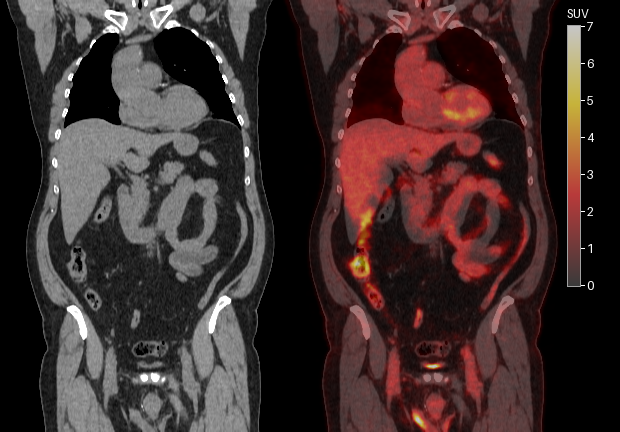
PET/CT with FDG, coronal slice; left: CT; right: fused PET/CT.
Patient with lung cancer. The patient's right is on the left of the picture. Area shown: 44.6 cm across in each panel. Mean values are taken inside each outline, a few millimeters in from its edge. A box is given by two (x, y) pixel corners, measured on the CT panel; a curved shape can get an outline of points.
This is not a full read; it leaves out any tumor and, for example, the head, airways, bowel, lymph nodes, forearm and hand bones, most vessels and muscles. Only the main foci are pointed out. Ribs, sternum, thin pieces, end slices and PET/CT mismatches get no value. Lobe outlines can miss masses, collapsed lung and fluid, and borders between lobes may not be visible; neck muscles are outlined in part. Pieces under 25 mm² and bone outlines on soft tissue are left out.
The plane lies in the middle of the trunk.
Liver (57, 119)-(180, 244): mean SUV 2.2 outside the focus. The middle lobe of the right lung is at (65, 89)-(119, 123), mean SUV 0.8. Upper lobe of the left lung, (154, 26)-(238, 123), mean SUV 0.5. Upper lobe of the right lung (70, 33)-(117, 92): mean SUV 0.5. Pancreas (129, 185)-(147, 219) and (161, 163)-(183, 183): mean SUV 1.6. Stomach with its contents (173, 133)-(199, 155): mean SUV 1.7. The heart muscle is at outline (176, 84) (192, 87) (205, 101) (207, 113) (202, 120) (190, 127) (167, 127) (157, 118) (157, 115) (163, 115) (170, 121) (183, 124) (184, 122) (192, 121) (200, 113) (198, 101) (191, 93) (185, 90) (176, 90) (167, 99) (162, 99) (164, 89), mean SUV 1.9. The right atrium is at (117, 101)-(153, 128), mean SUV 1.8. The left ventricle is at (156, 91)-(199, 123), mean SUV 2.8. Right ventricle: (153, 117)-(166, 128). The aorta is at (113, 45)-(155, 109) and (147, 243)-(154, 256), mean SUV 2.0. Left external iliac or femoral artery: (182, 346)-(191, 368). Right external iliac or femoral artery at (103, 346)-(112, 387). Left external iliac or femoral vein (181, 357)-(191, 384): mean SUV 1.9. The right external iliac or femoral vein is at (109, 355)-(115, 387), mean SUV 2.0. Portal or splenic vein, (127, 173)-(145, 186) and (106, 159)-(119, 165), mean SUV 1.4. Pulmonary artery (140, 63)-(160, 86): mean SUV 2.1. The left gluteus medius is at (224, 313)-(240, 354), mean SUV 0.6. Left gluteus minimus (216, 315)-(227, 344): mean SUV 0.6. Right gluteus minimus: (71, 324)-(77, 337). The left iliopsoas muscle is at (191, 306)-(213, 377), mean SUV 0.6. Right iliopsoas muscle (87, 325)-(103, 377): mean SUV 0.6. Left iliac bone outline (223, 296) (228, 297) (229, 302) (218, 311) (213, 330) (209, 333) (209, 324) (216, 304) (220, 297): mean SUV 1.0. The left pubic bone near the pubic tubercle is at (151, 374)-(158, 380). Right iliac bone outline (69, 306) (75, 306) (80, 311) (86, 331) (84, 338) (81, 337) (78, 322) (67, 309): mean SUV 1.1. The right pubic bone near the pubic tubercle is at (140, 374)-(146, 380). Left clavicle, (150, 5)-(171, 27), mean SUV 1.2. The right clavicle is at (105, 10)-(126, 30), mean SUV 1.3. Right ribs: (103, 26)-(114, 34) and (90, 40)-(94, 48) and (76, 58)-(81, 65) and (68, 73)-(72, 79) and (65, 89)-(69, 97) and (62, 108)-(66, 116) and (55, 129)-(59, 139) and (52, 157)-(56, 167) and (54, 185)-(57, 191). The left ribs are at (165, 21)-(178, 29) and (191, 30)-(197, 36) and (206, 42)-(212, 48) and (216, 56)-(221, 62) and (222, 75)-(226, 83) and (229, 94)-(234, 102) and (237, 115)-(242, 125) and (244, 147)-(248, 156) and (245, 177)-(249, 184).
Focal uptake in the region below the hip bones, right of the midline, at (131, 415)-(140, 426): peak above the display maximum of SUV 7. Focal uptake in the liver, at (78, 213)-(86, 228): SUV up to 4.9 here.
There is increased uptake outside the named organs at (68, 257)-(85, 275) (SUV up to 6.8 here). Uptake is also increased at (143, 364)-(155, 368) (peak above the display maximum of SUV 7).